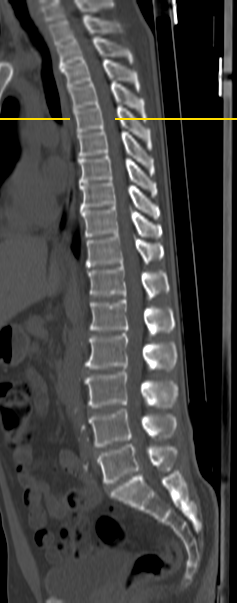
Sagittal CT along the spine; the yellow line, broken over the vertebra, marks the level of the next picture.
The line crosses the T6 vertebral body.
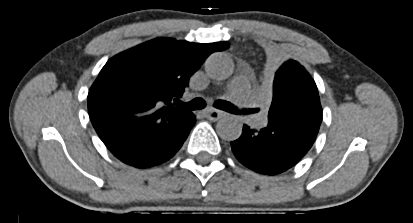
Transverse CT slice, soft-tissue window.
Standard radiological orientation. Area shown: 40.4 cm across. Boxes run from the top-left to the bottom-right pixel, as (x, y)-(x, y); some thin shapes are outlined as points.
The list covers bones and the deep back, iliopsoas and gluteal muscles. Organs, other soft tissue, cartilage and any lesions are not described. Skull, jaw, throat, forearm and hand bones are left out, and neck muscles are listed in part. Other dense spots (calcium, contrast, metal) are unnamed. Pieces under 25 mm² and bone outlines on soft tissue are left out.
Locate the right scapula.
Outline (48, 127) (53, 127) (58, 132) (71, 159) (83, 171) (100, 179) (101, 185) (98, 185) (71, 162) (59, 141) (43, 137) (42, 130).
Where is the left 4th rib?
At (323, 107)-(330, 125).
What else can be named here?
Right 6th rib: (93, 136)-(111, 162)
T6 vertebra: (187, 122)-(220, 154) and outline (182, 162) (189, 162) (201, 168) (218, 163) (224, 167) (211, 174) (202, 184) (191, 170) (179, 165)
Right deep back muscles: (157, 172)-(199, 194)
Left 3rd rib: (315, 73)-(323, 92)
Sternum: (193, 25)-(224, 42)
Left 7th rib: (228, 159)-(238, 169)
Right 4th rib: (78, 87)-(86, 100)
Right 7th rib: (169, 159)-(178, 167)
Right 5th rib: (80, 110)-(88, 128)
Left deep back muscles: (209, 172)-(248, 197)
Right 3rd rib: (92, 56)-(106, 74)
Left scapula: outline (357, 137) (365, 140) (364, 148) (351, 151) (342, 164) (330, 175) (308, 188) (312, 181) (326, 175) (341, 162) (352, 141)
Left 5th rib: (317, 133)-(325, 152)
Left 6th rib: (294, 160)-(310, 177)